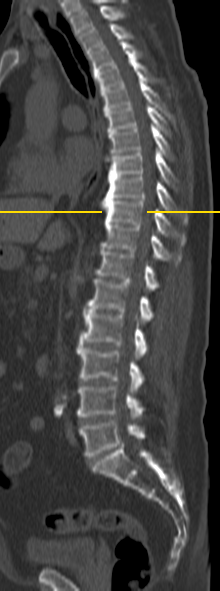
The yellow line on this side view shows where the following axial slice lies.
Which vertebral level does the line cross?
The slice is at T10.
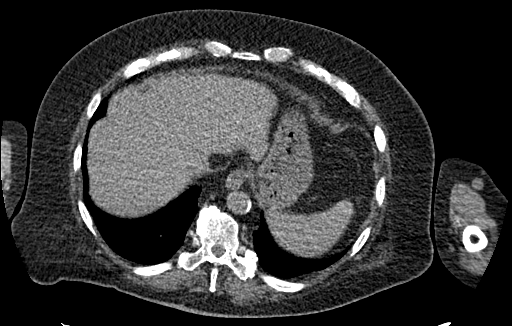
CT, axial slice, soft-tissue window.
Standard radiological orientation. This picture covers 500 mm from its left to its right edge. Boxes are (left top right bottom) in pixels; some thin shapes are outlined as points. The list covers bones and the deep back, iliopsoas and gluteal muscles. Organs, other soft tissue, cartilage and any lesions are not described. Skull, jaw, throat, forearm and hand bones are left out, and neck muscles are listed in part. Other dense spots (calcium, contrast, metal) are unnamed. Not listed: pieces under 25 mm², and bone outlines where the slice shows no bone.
Part of T9: (211 268 217 290). T10 vertebra: (183 207 248 279). Left 6th rib at (338 82 359 107). Left 7th rib: (375 126 385 152). The left 8th rib is at (377 179 384 205). Left 9th rib at (349 228 368 256). Left 10th rib at (263 276 302 290) and (245 251 256 270). Right 6th rib at (124 59 146 76). Right 7th rib: (87 94 99 118). Right 8th rib at (74 146 80 170). Right 9th rib at (80 202 96 235). The right 10th rib is at (135 262 171 275) and (179 253 186 263). Left humerus: (463 225 487 251). Left deep back muscles at (218 270 263 299). Right deep back muscles: (161 267 208 287).